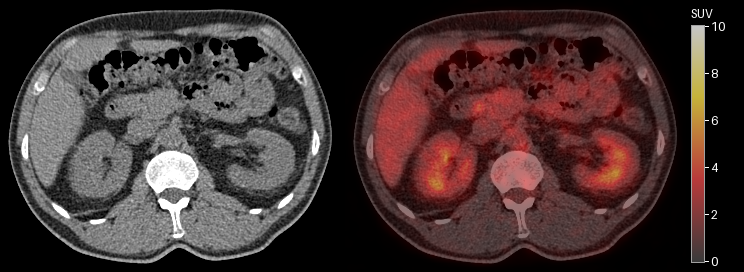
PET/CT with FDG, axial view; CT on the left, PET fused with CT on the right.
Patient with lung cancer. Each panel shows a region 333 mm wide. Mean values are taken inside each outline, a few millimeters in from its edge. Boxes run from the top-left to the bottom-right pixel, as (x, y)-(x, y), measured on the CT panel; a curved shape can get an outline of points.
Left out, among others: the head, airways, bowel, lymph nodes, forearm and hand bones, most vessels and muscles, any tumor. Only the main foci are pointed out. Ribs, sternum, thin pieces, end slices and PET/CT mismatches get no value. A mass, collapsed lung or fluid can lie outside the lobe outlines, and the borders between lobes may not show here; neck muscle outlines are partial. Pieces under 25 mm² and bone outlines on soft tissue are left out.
The slice passes through the abdomen.
[{"structure": "gallbladder", "location": "(60, 69)-(81, 85)"}, {"structure": "left kidney", "location": "(228, 129)-(293, 189)", "uptake": "mean SUV 3.4"}, {"structure": "right kidney", "location": "(70, 130)-(132, 197)", "uptake": "mean SUV 3.3"}, {"structure": "liver", "location": "outline (104, 38) (115, 39) (116, 45) (103, 57) (79, 71) (59, 70) (61, 77) (75, 87) (84, 115) (73, 142) (62, 155) (52, 183) (43, 185) (30, 154) (31, 123) (37, 99) (47, 88) (54, 72) (77, 47) (85, 41) and (131, 39)-(178, 52)", "uptake": "mean SUV 2.6"}, {"structure": "pancreas", "location": "(134, 89)-(178, 118)", "uptake": "mean SUV 2.7"}, {"structure": "aorta", "location": "(159, 127)-(183, 148)", "uptake": "mean SUV 2.4"}, {"structure": "IVC", "location": "(128, 116)-(155, 138)", "uptake": "mean SUV 1.9"}, {"structure": "left paraspinal muscles", "location": "(184, 204)-(258, 245)", "uptake": "mean SUV 0.7"}, {"structure": "right paraspinal muscles", "location": "(85, 210)-(170, 246)", "uptake": "mean SUV 0.6"}, {"structure": "left psoas muscle", "location": "(199, 167)-(212, 191)"}, {"structure": "right psoas muscle", "location": "(133, 172)-(147, 200)", "uptake": "mean SUV 0.7"}, {"structure": "vertebra", "location": "(145, 152)-(198, 191) and outline (160, 200) (171, 204) (187, 200) (186, 206) (180, 208) (178, 212) (179, 225) (183, 229) (183, 234) (178, 237) (174, 237) (174, 224) (170, 210) (162, 208)", "uptake": "mean SUV 2.0"}, {"structure": "right ribs", "location": "(34, 84)-(42, 91) and (22, 135)-(27, 157) and (53, 203)-(67, 217) and (90, 220)-(104, 223)"}, {"structure": "left ribs", "location": "(293, 70)-(304, 82) and (313, 130)-(318, 152) and (279, 193)-(292, 206) and (251, 209)-(261, 212)"}]
On PET there is increased uptake at (255, 166)-(276, 181) and (270, 150)-(279, 159), in or next to the left kidney (brightest of these: SUV up to 5.9 here). Increased uptake in or close to the right kidney lies at (84, 176)-(97, 189) and (97, 150)-(104, 163); highest among them: SUV up to 5.6 here.